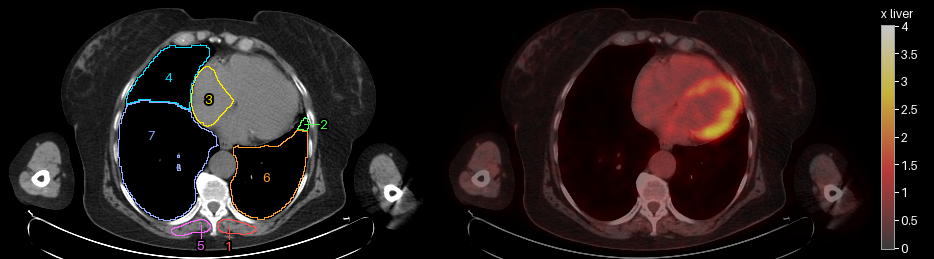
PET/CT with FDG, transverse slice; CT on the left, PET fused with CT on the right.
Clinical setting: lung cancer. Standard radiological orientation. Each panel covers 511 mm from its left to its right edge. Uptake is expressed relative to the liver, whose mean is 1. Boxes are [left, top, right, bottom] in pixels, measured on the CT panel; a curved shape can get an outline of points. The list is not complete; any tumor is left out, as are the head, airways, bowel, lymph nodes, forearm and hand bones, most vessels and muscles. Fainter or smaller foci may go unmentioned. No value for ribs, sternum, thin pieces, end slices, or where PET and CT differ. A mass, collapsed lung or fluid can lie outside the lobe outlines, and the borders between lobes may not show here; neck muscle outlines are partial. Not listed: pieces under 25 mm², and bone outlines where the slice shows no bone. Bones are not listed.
Thoracic level.
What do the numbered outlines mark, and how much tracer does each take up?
1: left deep back muscles, mean uptake 0.4 times the liver's
2: left upper lobe
3: right atrium, mean uptake 0.8 times the liver's
4: right middle lobe, mean uptake 0.1 times the liver's
5: right deep back muscles, mean uptake 0.4 times the liver's
6: left lower lobe, mean uptake 0.3 times the liver's
7: right lower lobe, mean uptake 0.2 times the liver's
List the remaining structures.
Myocardium: outline 272,78 282,78 295,88 298,96 297,111 290,127 281,136 267,141 255,141 249,136 273,132 285,121 291,108 291,93 283,85 273,85 245,98 237,106 235,98 251,85; peak uptake 2.9 times the liver's mean
Left atrium: [219, 111, 248, 139]; mean uptake 1.2 times the liver's
Left ventricle: [237, 86, 291, 134]; mean uptake 1.1 times the liver's
Right ventricle: [215, 55, 282, 98]; mean uptake 0.9 times the liver's
Aorta: [209, 150, 235, 178]; mean uptake 0.8 times the liver's